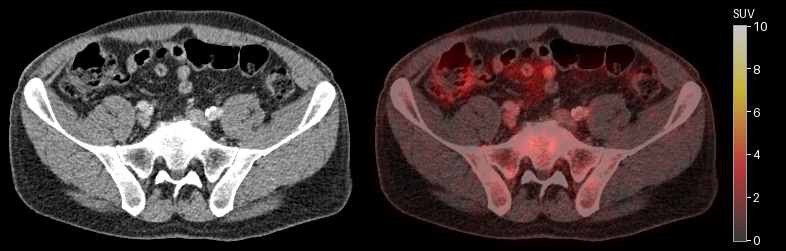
[18F]FDG PET/CT, axial slice; CT on the left, PET fused with CT on the right.
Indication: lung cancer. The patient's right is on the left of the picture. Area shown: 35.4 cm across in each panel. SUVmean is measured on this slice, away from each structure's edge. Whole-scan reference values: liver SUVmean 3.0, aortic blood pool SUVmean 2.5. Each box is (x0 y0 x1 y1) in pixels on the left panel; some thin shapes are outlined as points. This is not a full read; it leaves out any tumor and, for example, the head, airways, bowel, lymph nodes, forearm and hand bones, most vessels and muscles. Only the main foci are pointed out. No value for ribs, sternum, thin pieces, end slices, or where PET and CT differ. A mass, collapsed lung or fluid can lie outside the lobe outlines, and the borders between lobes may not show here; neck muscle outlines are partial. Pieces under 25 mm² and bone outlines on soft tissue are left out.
The slice passes through the pelvis.
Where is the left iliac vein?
At (186 108 211 127).
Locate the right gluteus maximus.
Outline 67,190 105,202 111,207 111,211 97,211 84,206 72,200 64,192.
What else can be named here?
Left gluteus medius: outline 332,110 337,118 333,146 313,172 291,183 281,184 263,197 246,198 241,194 244,182 264,158 308,135; SUVmean 0.7
Left gluteus maximus: (240 198 280 215)
Right gluteus medius: outline 24,110 36,116 70,147 102,167 113,179 116,194 111,198 89,194 53,172 41,160 27,134; SUVmean 0.7
Right iliac artery: (137 101 148 109)
Left ilium: outline 321,81 334,88 333,100 325,114 300,134 254,160 234,192 231,209 225,214 215,215 209,206 210,195 234,163 238,150 260,150 285,138 303,120; SUVmean 1.5
Right deep back muscles: (146 185 171 220); SUVmean 0.7
Left iliac artery: (206 107 222 118)
Right ilium: outline 33,78 42,81 52,112 64,128 90,144 114,147 120,163 134,176 143,192 145,203 140,212 134,215 124,209 120,188 94,152 70,140 29,106 24,88; SUVmean 1.5
Left deep back muscles: (181 190 206 220); SUVmean 0.8
Sacrum: (117 121 237 181) and outline 160,171 165,171 172,181 180,181 190,171 193,171 199,178 200,186 194,183 184,183 180,185 175,194 177,185 171,181 163,180 155,183 155,178; SUVmean 2.2
Left iliopsoas: (221 93 311 146); SUVmean 0.8
Right iliopsoas: (50 95 134 143); SUVmean 0.7
Right iliac vein: (137 111 149 126)